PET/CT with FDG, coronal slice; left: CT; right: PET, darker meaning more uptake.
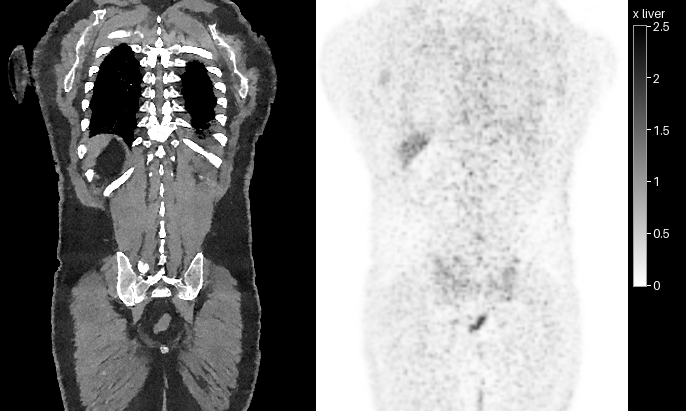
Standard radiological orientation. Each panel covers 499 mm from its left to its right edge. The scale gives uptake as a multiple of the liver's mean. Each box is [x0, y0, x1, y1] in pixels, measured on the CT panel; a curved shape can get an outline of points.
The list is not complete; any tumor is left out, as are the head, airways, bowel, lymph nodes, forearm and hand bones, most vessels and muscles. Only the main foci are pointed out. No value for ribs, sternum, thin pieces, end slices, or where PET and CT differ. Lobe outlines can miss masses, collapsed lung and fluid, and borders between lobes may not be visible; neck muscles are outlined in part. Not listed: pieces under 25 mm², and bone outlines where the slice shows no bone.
The plane lies in the back part of the trunk.
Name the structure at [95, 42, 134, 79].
Right upper lobe, mean uptake 0.3 times the liver's.
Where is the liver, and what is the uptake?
At [85, 134, 108, 165]; here 0.9 times the whole liver's mean.
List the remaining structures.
Left gluteus maximus: [181, 266, 237, 410]; mean uptake 0.2 times the liver's
Left ilium: [184, 251, 202, 298]; mean uptake 0.6 times the liver's
Right gluteus maximus: [72, 271, 146, 410]; mean uptake 0.2 times the liver's
Right ribs: [108, 30, 129, 38] and [132, 45, 140, 51] and [96, 47, 107, 56] and [140, 57, 146, 65] and [88, 66, 97, 75] and [143, 71, 150, 84] and [84, 82, 92, 91] and [143, 86, 149, 98] and [82, 100, 87, 110] and [141, 100, 147, 111] and [138, 116, 146, 125] and [82, 119, 88, 130] and [133, 139, 141, 145] and [77, 146, 84, 158] and outline 129,169 133,169 128,178 110,191 109,194 104,195 103,192 107,187 113,181 118,180 119,177 and [85, 170, 92, 181]
Sacrum and coccyx: outline 161,267 164,269 163,275 181,279 181,283 188,287 189,298 186,299 180,296 177,286 170,281 166,281 161,275 146,286 141,299 133,300 135,299 133,284 138,281 138,275 142,279 146,279 147,275 155,274 and [152, 286, 169, 295] and [161, 346, 167, 353]; mean uptake 0.6 times the liver's
Left lower lobe: [180, 59, 216, 133]; mean uptake 0.3 times the liver's
Left scapula: outline 212,24 214,24 216,33 233,50 235,68 247,81 247,90 243,96 239,91 241,77 235,71 234,61 231,58 229,49 226,45 219,43 217,38 214,38 210,28
Right lower lobe: [89, 59, 141, 144]; mean uptake 0.3 times the liver's
Right ilium: [116, 250, 134, 304]; mean uptake 0.6 times the liver's
Right scapula: outline 95,9 104,9 103,14 97,17 95,23 87,27 83,35 83,41 76,51 77,41 79,40 82,32 95,18 and outline 77,55 78,60 76,61 74,67 71,84 69,89 65,90 65,76 72,68
Right deep back muscles: [112, 154, 158, 273] and [136, 16, 156, 44]; mean uptake 0.3 times the liver's
Vertebrae (parts of 16 levels): [157, 15, 160, 20] and [157, 26, 160, 31] and [140, 32, 142, 36] and [154, 36, 162, 45] and [142, 42, 179, 56] and [149, 55, 154, 65] and [161, 56, 171, 65] and [164, 72, 167, 81] and [151, 74, 154, 83] and [164, 89, 167, 96] and [151, 90, 153, 96] and [163, 101, 171, 119] and [149, 102, 154, 113] and [146, 115, 174, 139] and [143, 140, 150, 146] and [171, 140, 178, 145] and [154, 144, 165, 156] and [147, 155, 151, 161] and [170, 155, 174, 159] and [159, 165, 163, 173] and [149, 172, 151, 175] and [160, 182, 163, 194] and [160, 201, 164, 214] and [159, 220, 165, 236] and [159, 239, 164, 251] and [158, 254, 165, 263] and [141, 262, 146, 266]; mean uptake 0.5 times the liver's
Left ribs: [181, 45, 211, 58] and [174, 60, 184, 65] and [207, 67, 220, 76] and [169, 72, 178, 81] and [214, 82, 225, 91] and [169, 87, 177, 96] and [218, 99, 226, 106] and [172, 101, 181, 110] and [216, 115, 225, 125] and [175, 117, 189, 126] and [214, 134, 226, 145] and outline 183,139 192,141 208,155 211,154 218,157 220,160 218,168 216,168 207,156 191,149 185,144
Left deep back muscles: [164, 146, 212, 275] and [161, 19, 181, 46]; mean uptake 0.2 times the liver's
Right gluteus medius: [101, 255, 116, 288]; mean uptake 0.2 times the liver's